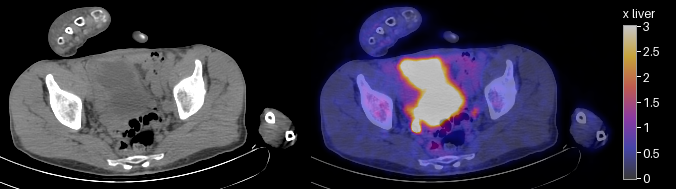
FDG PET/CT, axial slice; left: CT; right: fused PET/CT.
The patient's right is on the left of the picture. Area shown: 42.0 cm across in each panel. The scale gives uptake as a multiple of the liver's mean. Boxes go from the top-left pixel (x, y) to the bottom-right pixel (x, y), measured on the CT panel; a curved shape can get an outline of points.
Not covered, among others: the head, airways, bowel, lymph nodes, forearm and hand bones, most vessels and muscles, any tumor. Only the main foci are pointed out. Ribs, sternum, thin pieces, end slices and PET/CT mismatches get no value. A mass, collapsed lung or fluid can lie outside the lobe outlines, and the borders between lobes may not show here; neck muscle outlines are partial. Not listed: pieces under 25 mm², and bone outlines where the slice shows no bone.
Pelvic level.
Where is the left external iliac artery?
At (162, 58) to (173, 72).
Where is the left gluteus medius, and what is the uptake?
At (199, 57) to (241, 122); about 0.3 x liver.
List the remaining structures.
Right iliac bone: (46, 74) to (81, 129); about 0.9 x liver
Right gluteus medius: (11, 83) to (46, 135); about 0.3 x liver
Right gluteus maximus: (19, 132) to (106, 167); about 0.3 x liver
Left external iliac vein: (153, 71) to (165, 94); about 0.8 x liver
Sacrum: (108, 153) to (162, 168)
Right external iliac vein: (84, 80) to (93, 99)
Left gluteus minimus: (199, 59) to (221, 114); about 0.3 x liver
Right gluteus minimus: outline (32, 79) (38, 82) (45, 105) (60, 125) (48, 122) (30, 106) (28, 87); about 0.4 x liver
Bladder: (107, 66) to (136, 108); peak above the display maximum of 3 x liver
Left gluteus maximus: (168, 111) to (238, 160); about 0.3 x liver
Left iliac bone and acetabulum: (174, 60) to (205, 118); about 0.6 x liver
Right iliopsoas muscle: (38, 63) to (84, 95); about 0.5 x liver
Left iliopsoas muscle: (168, 48) to (203, 83); about 0.4 x liver
Right external iliac artery: (72, 66) to (83, 75)
On PET there is increased uptake at (88, 57) to (153, 132), in or next to the bladder (peak above the display maximum of 3 x liver).